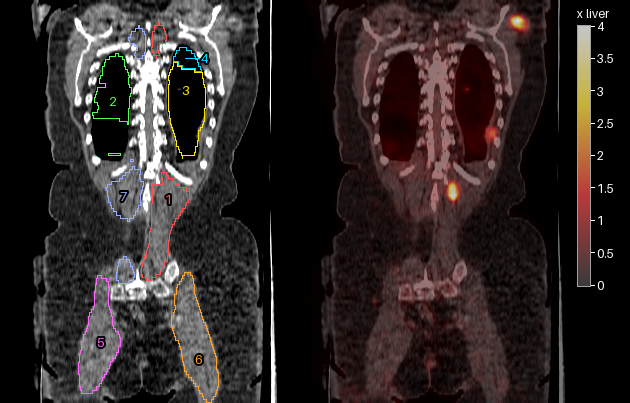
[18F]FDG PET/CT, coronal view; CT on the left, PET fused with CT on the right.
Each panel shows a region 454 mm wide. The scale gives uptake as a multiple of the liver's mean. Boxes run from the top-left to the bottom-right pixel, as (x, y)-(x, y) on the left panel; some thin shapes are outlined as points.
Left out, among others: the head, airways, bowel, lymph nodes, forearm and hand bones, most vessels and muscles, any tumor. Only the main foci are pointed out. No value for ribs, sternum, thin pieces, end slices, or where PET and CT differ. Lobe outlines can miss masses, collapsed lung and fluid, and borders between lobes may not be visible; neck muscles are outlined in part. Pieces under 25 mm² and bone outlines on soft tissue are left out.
The plane lies in the back part of the trunk.
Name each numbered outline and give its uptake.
1: left paraspinal muscles, about 0.3 x liver outside the focus
2: lower lobe of the right lung, about 0.3 x liver
3: lower lobe of the left lung, about 0.4 x liver
4: upper lobe of the left lung
5: right gluteus maximus, about 0.3 x liver
6: left gluteus maximus, about 0.2 x liver
7: right paraspinal muscles, about 0.3 x liver
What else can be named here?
Left iliac bone: (165, 262)-(178, 280); about 0.4 x liver
Sacrum: (111, 272)-(168, 299); about 0.5 x liver
Left scapula: outline (217, 6) (219, 6) (219, 11) (207, 36) (208, 40) (216, 47) (219, 56) (223, 93) (218, 90) (220, 69) (216, 50) (212, 49) (209, 43) (206, 43) (201, 30) (182, 30) (181, 24) (182, 22) (183, 25) (197, 25) (198, 28) (205, 28) (212, 21) (212, 12)
Right scapula: outline (75, 19) (80, 22) (82, 30) (86, 34) (104, 34) (105, 31) (109, 31) (111, 28) (110, 33) (104, 37) (104, 40) (100, 40) (100, 37) (97, 36) (96, 40) (91, 41) (87, 52) (83, 53) (77, 78) (77, 93) (80, 97) (79, 105) (75, 105) (75, 81) (78, 62) (80, 61) (81, 53) (86, 49) (87, 41) (86, 37) (77, 30)
Vertebrae (parts of 12 levels): (146, 22)-(149, 30) and (148, 37)-(149, 46) and (132, 44)-(135, 49) and (160, 44)-(164, 52) and (145, 50)-(152, 61) and (132, 59)-(162, 74) and (136, 75)-(159, 86) and (152, 84)-(156, 99) and (140, 87)-(145, 96) and (140, 100)-(144, 111) and (153, 100)-(157, 111) and (140, 116)-(144, 130) and (154, 119)-(156, 127) and (138, 131)-(145, 155) and (154, 131)-(159, 149) and (144, 153)-(161, 177) and (138, 156)-(142, 168) and (143, 184)-(149, 199) and (143, 200)-(147, 208)
Right ribs: (97, 44)-(129, 55) and (126, 56)-(132, 61) and (91, 62)-(98, 71) and (131, 69)-(136, 77) and (89, 78)-(95, 86) and (133, 84)-(137, 93) and (86, 94)-(90, 105) and (134, 100)-(137, 108) and (84, 112)-(88, 124) and (132, 116)-(139, 124) and (86, 134)-(90, 143) and (130, 137)-(136, 146) and (92, 156)-(99, 165) and (113, 166)-(123, 177)
Left ribs: (179, 34)-(194, 40) and (165, 44)-(175, 49) and (198, 53)-(206, 61) and (163, 56)-(167, 61) and (205, 69)-(211, 77) and (161, 69)-(165, 77) and (208, 84)-(213, 93) and (159, 84)-(163, 93) and (209, 100)-(213, 108) and (159, 100)-(162, 108) and (158, 116)-(164, 124) and (210, 119)-(214, 127) and (160, 134)-(166, 146) and (207, 137)-(211, 146) and (201, 159)-(205, 168) and outline (165, 162) (168, 162) (168, 165) (172, 166) (174, 171) (178, 172) (179, 175) (182, 175) (183, 178) (190, 178) (190, 183) (183, 183) (183, 181) (179, 180) (178, 177) (174, 177) (174, 175) (171, 174) (167, 168) (165, 168)
A focus of increased uptake lies in the left paraspinal muscles, at (160, 184)-(169, 199); peak above the display maximum of 4 x liver. There is a focus of increased uptake at the level of the lower neck or upper chest, 13 cm left of the midline (peak above the display maximum of 4 x liver), at (222, 16)-(238, 30). There is a focus of increased uptake in the chest, left of the midline, next to the lower lobe of the left lung (up to 1.9 x liver), at (199, 128)-(206, 136).